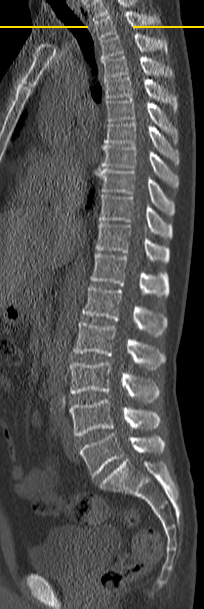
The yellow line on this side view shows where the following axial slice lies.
The line runs through the body of T2.
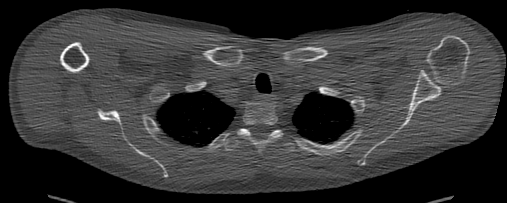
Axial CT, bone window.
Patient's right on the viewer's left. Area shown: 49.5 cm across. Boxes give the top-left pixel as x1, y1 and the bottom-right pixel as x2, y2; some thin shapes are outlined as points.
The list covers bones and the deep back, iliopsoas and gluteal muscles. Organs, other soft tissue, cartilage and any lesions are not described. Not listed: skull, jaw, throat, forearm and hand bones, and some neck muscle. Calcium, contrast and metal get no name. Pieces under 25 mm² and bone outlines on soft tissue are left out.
On this slice:
T2 vertebra: x1=243 y1=102 x2=277 y2=124 and outline 238,133 249,135 255,139 266,139 269,135 275,135 276,133 282,133 282,135 277,140 269,141 262,154 259,154 255,145 248,138 241,137 243,135
Part of T3: x1=226 y1=138 x2=237 y2=149 and x1=238 y1=129 x2=249 y2=134 and x1=284 y1=142 x2=292 y2=151 and x1=272 y1=130 x2=280 y2=134
Left 1st rib: x1=319 y1=87 x2=339 y2=95
Left 2nd rib: x1=350 y1=98 x2=363 y2=114
Left 3rd rib: outline 360,130 359,135 343,151 331,154 315,154 299,147 295,141 305,139 329,145
Right 1st rib: x1=186 y1=82 x2=205 y2=91
Right 2nd rib: x1=150 y1=90 x2=169 y2=101
Right 3rd rib: x1=205 y1=132 x2=230 y2=151 and x1=142 y1=116 x2=158 y2=138
Left clavicle: x1=282 y1=47 x2=328 y2=64
Right clavicle: x1=203 y1=46 x2=242 y2=67
Left humerus: x1=426 y1=34 x2=470 y2=86
Right humerus: x1=60 y1=42 x2=89 y2=73
Left scapula: outline 421,70 429,73 441,86 440,94 418,107 406,125 370,152 364,164 360,164 358,160 371,147 404,121
Right scapula: outline 99,109 116,110 129,142 157,160 167,175 164,176 162,168 154,160 139,154 128,144 115,121 102,120 98,114
Left deep back muscles: x1=266 y1=144 x2=297 y2=171
Right deep back muscles: x1=224 y1=142 x2=255 y2=171